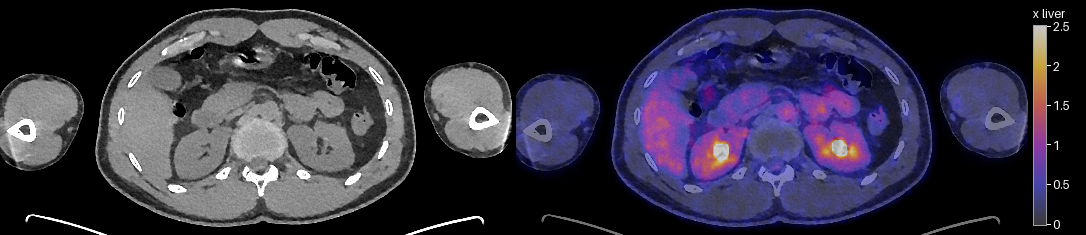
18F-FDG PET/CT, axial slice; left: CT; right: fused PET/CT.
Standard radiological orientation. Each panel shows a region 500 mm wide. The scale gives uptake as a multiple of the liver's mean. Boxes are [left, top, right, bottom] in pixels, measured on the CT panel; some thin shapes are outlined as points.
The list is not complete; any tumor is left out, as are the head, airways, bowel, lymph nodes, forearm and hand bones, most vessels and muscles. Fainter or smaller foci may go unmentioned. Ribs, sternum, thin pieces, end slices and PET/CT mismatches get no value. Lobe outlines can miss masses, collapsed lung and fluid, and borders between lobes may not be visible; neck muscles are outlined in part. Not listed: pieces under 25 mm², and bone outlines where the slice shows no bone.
Abdomen.
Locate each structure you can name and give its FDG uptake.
Structures:
Gallbladder: [149, 67, 178, 89]; about 0.7 x liver
Left kidney: [288, 122, 355, 171]; about 1.2 x liver
Right kidney: [173, 127, 229, 177]; about 1.3 x liver
Liver: [124, 78, 175, 178]; here 1.0 times the whole liver's mean
Pancreas: [206, 83, 251, 114]; about 0.7 x liver
Stomach with its contents: [235, 49, 272, 66]
Aorta: [259, 101, 278, 118]; about 1.0 x liver
IVC: [227, 105, 247, 125]; about 0.6 x liver
Left paraspinal muscles: [268, 174, 342, 212]; about 0.2 x liver
Right paraspinal muscles: [184, 179, 254, 213]; about 0.2 x liver
Left humerus: [470, 107, 498, 129]; about 0.1 x liver
Right humerus: [7, 118, 36, 141]; about 0.1 x liver
Vertebrae (parts of two levels): [270, 165, 278, 175] and [242, 167, 248, 177] and [245, 172, 275, 195]
Right ribs: [129, 71, 140, 86] and [118, 108, 123, 123] and [129, 153, 140, 170] and [215, 168, 229, 178] and [167, 185, 185, 192]
Left ribs: [369, 67, 382, 83] and [386, 99, 391, 113] and [378, 140, 387, 158] and [297, 170, 311, 178] and [346, 173, 360, 184]
On PET there is increased uptake at [315, 140, 331, 156] and [333, 148, 338, 154], in or next to the left kidney (highest among them: peak above the display maximum of 2.5 x liver). Increased uptake in or close to the right kidney lies at [197, 142, 212, 163]; peak above the display maximum of 2.5 x liver.